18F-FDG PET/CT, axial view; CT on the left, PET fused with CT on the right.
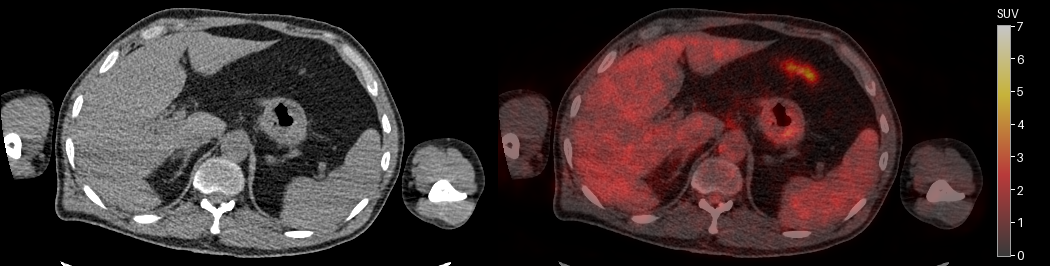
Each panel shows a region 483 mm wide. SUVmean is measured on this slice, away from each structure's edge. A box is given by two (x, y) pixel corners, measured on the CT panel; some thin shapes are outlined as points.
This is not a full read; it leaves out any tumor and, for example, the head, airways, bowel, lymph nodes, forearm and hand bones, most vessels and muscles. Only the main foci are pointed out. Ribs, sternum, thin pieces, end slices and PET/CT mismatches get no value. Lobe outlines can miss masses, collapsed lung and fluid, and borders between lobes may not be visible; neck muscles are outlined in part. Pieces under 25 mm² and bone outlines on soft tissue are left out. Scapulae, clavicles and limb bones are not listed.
Abdomen.
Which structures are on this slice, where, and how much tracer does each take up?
| Structure | Location | Uptake |
|---|---|---|
| right adrenal gland | (171, 150)-(196, 178) | - |
| liver | (75, 31)-(267, 212) | SUVmean 1.7 |
| spleen | (280, 128)-(380, 227) | SUVmean 1.6 |
| stomach | (260, 97)-(307, 144) | SUVmean 1.6 |
| aorta | (220, 131)-(248, 161) | SUVmean 1.3 |
| inferior vena cava | (178, 133)-(210, 149) | SUVmean 1.4 |
| portal and splenic vein | (154, 108)-(185, 127) | - |
| left deep back muscles | (223, 213)-(279, 246) | SUVmean 0.5 |
| right deep back muscles | (160, 207)-(210, 235) | SUVmean 0.5 |
| vertebra | (201, 204)-(232, 232) | - |
| right ribs | (100, 51)-(117, 72) and (74, 96)-(82, 115) and (66, 139)-(73, 165) and (84, 185)-(103, 207) and (134, 216)-(157, 222) | - |
| left ribs | (368, 83)-(376, 95) and (383, 114)-(390, 132) and (381, 153)-(388, 169) and (348, 199)-(367, 219) and (286, 231)-(311, 236) | - |